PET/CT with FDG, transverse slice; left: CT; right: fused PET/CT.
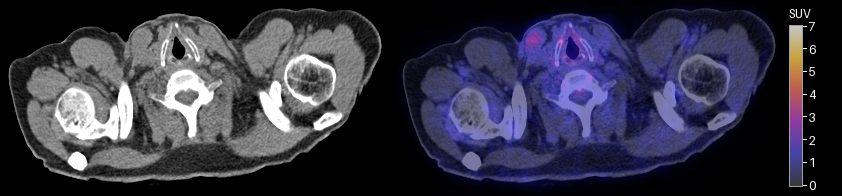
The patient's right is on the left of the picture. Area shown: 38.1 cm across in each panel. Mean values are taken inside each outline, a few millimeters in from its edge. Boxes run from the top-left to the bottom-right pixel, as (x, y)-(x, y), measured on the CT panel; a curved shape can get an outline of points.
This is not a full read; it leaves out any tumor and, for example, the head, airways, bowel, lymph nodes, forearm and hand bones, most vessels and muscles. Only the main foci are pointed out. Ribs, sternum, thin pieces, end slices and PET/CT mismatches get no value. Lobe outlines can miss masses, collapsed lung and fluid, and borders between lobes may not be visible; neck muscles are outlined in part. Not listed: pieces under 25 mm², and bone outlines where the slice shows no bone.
The slice passes through the lower neck.
On this slice:
Left deep back muscles (part): (199, 107)-(221, 137); SUVmean about 1.0
Right deep back muscles (part): (154, 112)-(182, 139); SUVmean about 0.9
Left clavicle: (261, 93)-(293, 131); SUVmean about 0.9
Right clavicle: (118, 87)-(131, 138); SUVmean about 0.9
Left humerus: (285, 54)-(335, 104); SUVmean about 0.4
Right humerus: (54, 87)-(95, 135); SUVmean about 0.5
Left scapula: (314, 112)-(340, 128) and (269, 82)-(281, 108); SUVmean about 0.6
Right scapula: (77, 105)-(118, 139) and (67, 152)-(86, 169); SUVmean about 0.7
Cervical vertebrae (parts of two levels): (171, 70)-(191, 78) and outline (194, 75) (202, 79) (205, 87) (216, 81) (221, 83) (213, 90) (210, 100) (196, 110) (196, 131) (188, 135) (185, 115) (151, 95) (164, 95) (169, 81) (185, 83); SUVmean about 1.3
A focus of increased uptake lies in the lower neck, far right of the midline, at (134, 37)-(140, 42); peak SUV 3.0 in this picture.